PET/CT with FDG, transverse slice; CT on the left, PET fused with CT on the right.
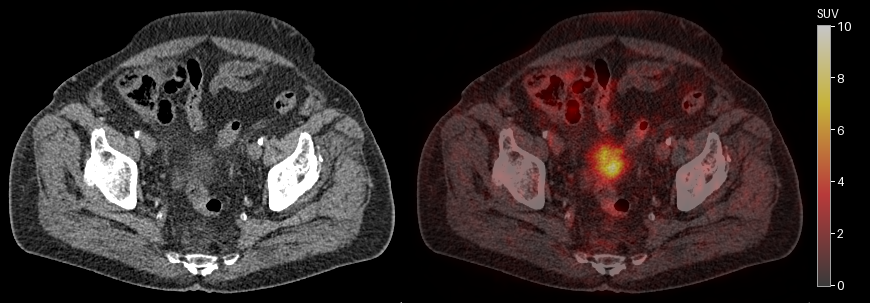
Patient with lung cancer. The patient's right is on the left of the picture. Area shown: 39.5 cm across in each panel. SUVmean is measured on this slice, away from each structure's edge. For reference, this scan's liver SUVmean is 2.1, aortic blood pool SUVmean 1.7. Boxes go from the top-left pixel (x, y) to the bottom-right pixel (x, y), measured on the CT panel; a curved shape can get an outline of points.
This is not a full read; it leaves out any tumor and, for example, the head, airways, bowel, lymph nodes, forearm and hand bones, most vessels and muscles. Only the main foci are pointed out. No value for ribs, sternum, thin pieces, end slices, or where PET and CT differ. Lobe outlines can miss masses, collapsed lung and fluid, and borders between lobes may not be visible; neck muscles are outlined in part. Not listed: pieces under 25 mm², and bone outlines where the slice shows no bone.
Pelvic level.
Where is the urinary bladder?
At (193, 153) to (212, 168).
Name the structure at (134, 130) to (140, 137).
Right external iliac artery.
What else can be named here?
Right gluteus minimus: outline (66, 136) (73, 136) (76, 141) (80, 168) (88, 182) (102, 193) (105, 202) (84, 195) (64, 165) (63, 141); SUVmean 0.7
Right gluteus maximus: outline (44, 199) (63, 212) (87, 216) (137, 236) (164, 256) (170, 268) (162, 274) (155, 274) (58, 239) (41, 222); SUVmean 0.6
Right external iliac vein: (140, 133) to (154, 152)
Left hip bone: (269, 134) to (318, 210); SUVmean 0.9
Left external iliac artery: (258, 136) to (267, 143)
Left gluteus minimus: outline (326, 135) (337, 139) (330, 178) (313, 200) (300, 205) (300, 199) (314, 183) (322, 165) (322, 141); SUVmean 0.8
Left gluteus medius: (289, 133) to (364, 223); SUVmean 0.9
Left gluteus maximus: (238, 218) to (356, 271); SUVmean 0.6
Right iliopsoas: outline (83, 112) (134, 139) (136, 154) (131, 157) (123, 154) (111, 145) (100, 129) (83, 125) (78, 118); SUVmean 0.8
Left iliopsoas: outline (312, 113) (324, 123) (316, 131) (302, 132) (285, 157) (276, 162) (265, 162) (263, 150) (269, 139) (284, 135); SUVmean 0.7
Sacrum: (167, 254) to (217, 274) and (224, 255) to (238, 263); SUVmean 0.7
Left external iliac vein: (248, 143) to (262, 158)
Right ilium and acetabulum: (84, 129) to (135, 208); SUVmean 0.9
Right gluteus medius: (35, 141) to (79, 211); SUVmean 0.7